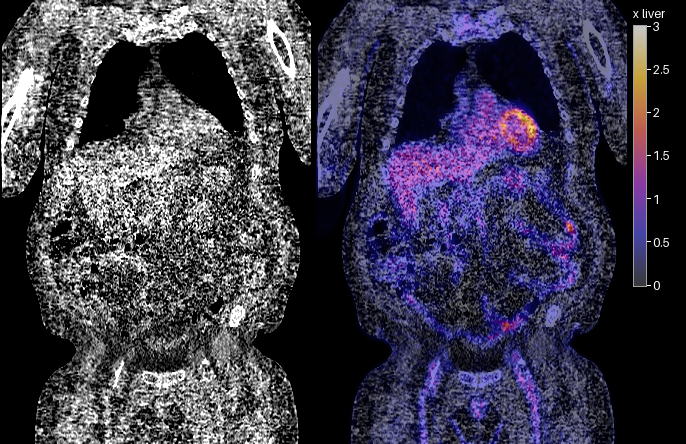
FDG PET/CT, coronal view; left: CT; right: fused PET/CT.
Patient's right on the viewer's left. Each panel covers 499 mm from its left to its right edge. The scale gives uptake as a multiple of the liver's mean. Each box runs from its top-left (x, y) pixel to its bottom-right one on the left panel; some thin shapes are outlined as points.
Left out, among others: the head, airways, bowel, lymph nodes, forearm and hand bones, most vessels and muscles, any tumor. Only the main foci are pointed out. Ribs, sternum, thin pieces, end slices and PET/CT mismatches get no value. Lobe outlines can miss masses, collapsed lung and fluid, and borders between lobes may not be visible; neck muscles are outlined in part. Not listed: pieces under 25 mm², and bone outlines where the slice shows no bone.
The plane lies in the front part of the trunk.
[{"structure": "gallbladder", "location": "(107, 190) to (123, 210)", "uptake": "about 0.4 x liver"}, {"structure": "liver", "location": "(73, 144) to (195, 231)", "uptake": "mean uptake on this slice 1.0 times the whole liver's mean"}, {"structure": "middle lobe of the right lung", "location": "(79, 104) to (137, 146)", "uptake": "about 0.1 x liver"}, {"structure": "upper lobe of the left lung", "location": "(158, 35) to (240, 132)", "uptake": "about 0.1 x liver"}, {"structure": "upper lobe of the right lung", "location": "(90, 44) to (148, 107)", "uptake": "about 0.1 x liver"}, {"structure": "pancreas", "location": "outline (175, 177) (187, 179) (188, 187) (171, 194) (151, 218) (151, 225) (147, 225) (144, 228) (141, 218) (146, 213) (144, 208) (149, 206) (149, 198) (161, 185)", "uptake": "about 0.6 x liver"}, {"structure": "stomach with its contents", "location": "(200, 167) to (232, 194) and (152, 176) to (167, 188)", "uptake": "about 0.5 x liver"}, {"structure": "heart muscle", "location": "outline (190, 106) (206, 107) (207, 110) (210, 110) (218, 117) (225, 130) (225, 138) (220, 147) (205, 148) (196, 146) (179, 131) (178, 119) (186, 107)", "uptake": "about 1.3 x liver"}, {"structure": "right atrium", "location": "(134, 107) to (145, 134)"}, {"structure": "left ventricle", "location": "(188, 113) to (220, 143)", "uptake": "about 1.4 x liver"}, {"structure": "right ventricle", "location": "(146, 97) to (196, 148)", "uptake": "about 1.0 x liver"}, {"structure": "left external iliac or femoral artery", "location": "(198, 349) to (207, 364)"}, {"structure": "left femoral artery", "location": "(209, 371) to (217, 383)"}, {"structure": "right external iliac or femoral artery", "location": "(111, 358) to (123, 384)", "uptake": "about 0.8 x liver"}, {"structure": "left external iliac or femoral vein", "location": "(194, 358) to (207, 381)", "uptake": "about 0.9 x liver"}, {"structure": "right femoral vein", "location": "(118, 365) to (126, 383)"}, {"structure": "pulmonary artery", "location": "(158, 88) to (178, 99)", "uptake": "about 0.9 x liver"}, {"structure": "left iliopsoas muscle", "location": "(210, 319) to (232, 374)", "uptake": "about 0.2 x liver"}, {"structure": "right iliopsoas muscle", "location": "(97, 343) to (104, 361)"}, {"structure": "left pubis", "location": "(163, 369) to (184, 387)", "uptake": "about 0.6 x liver"}, {"structure": "left iliac bone", "location": "(230, 305) to (245, 327)", "uptake": "about 0.5 x liver"}, {"structure": "right pubis", "location": "(142, 372) to (160, 387)", "uptake": "about 0.6 x liver"}, {"structure": "left clavicle", "location": "(164, 6) to (187, 25)", "uptake": "about 0.6 x liver"}, {"structure": "right clavicle", "location": "(137, 15) to (150, 25)", "uptake": "about 0.6 x liver"}, {"structure": "left humerus", "location": "(267, 19) to (295, 81)", "uptake": "about 0.2 x liver"}, {"structure": "right humerus", "location": "outline (29, 67) (33, 69) (31, 83) (2, 150) (2, 110) (15, 90) (19, 76) (23, 70) and (1, 163) to (4, 178)", "uptake": "about 0.3 x liver"}, {"structure": "sternum", "location": "(138, 21) to (173, 43)"}, {"structure": "right ribs", "location": "(126, 31) to (128, 39) and (108, 42) to (114, 47) and (94, 59) to (100, 65) and (88, 76) to (93, 83) and (82, 97) to (87, 105) and (75, 117) to (81, 125) and (68, 141) to (72, 148) and (67, 169) to (70, 173)"}, {"structure": "left ribs", "location": "(190, 21) to (195, 31) and (207, 35) to (213, 40) and (222, 51) to (227, 58) and (228, 69) to (234, 75) and (238, 89) to (243, 99) and (244, 110) to (250, 119) and (250, 133) to (256, 143) and (251, 164) to (256, 178)"}]